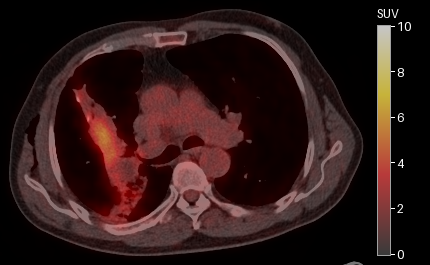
18F-FDG PET/CT, axial view; fused image.
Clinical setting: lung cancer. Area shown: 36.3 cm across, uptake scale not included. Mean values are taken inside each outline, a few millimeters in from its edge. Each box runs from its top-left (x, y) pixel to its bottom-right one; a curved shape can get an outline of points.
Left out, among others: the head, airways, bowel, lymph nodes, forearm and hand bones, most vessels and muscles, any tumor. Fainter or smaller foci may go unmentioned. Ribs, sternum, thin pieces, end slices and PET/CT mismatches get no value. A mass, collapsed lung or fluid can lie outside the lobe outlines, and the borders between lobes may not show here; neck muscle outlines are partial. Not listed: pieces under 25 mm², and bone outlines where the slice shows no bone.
The slice passes through the chest.
The left lower lobe is at (216, 146) to (298, 205), SUVmean 0.6. Right lower lobe at (140, 166) to (170, 213). Left upper lobe, (167, 34) to (306, 167), SUVmean 0.4. Right upper lobe (56, 51) to (141, 208) and (143, 166) to (161, 185): SUVmean 0.5. Aorta, (141, 86) to (177, 119) and (199, 148) to (230, 177), SUVmean 1.8. Pulmonary artery, (171, 89) to (237, 145) and (144, 142) to (160, 153), SUVmean 1.8. Left deep back muscles, (202, 211) to (235, 231), SUVmean 1.0. Right deep back muscles (155, 214) to (190, 236): SUVmean 0.8. Left scapula: outline (337, 141) (341, 143) (341, 149) (325, 162) (321, 183) (306, 196) (295, 200) (298, 194) (309, 191) (319, 181) (321, 164). The right scapula is at outline (25, 176) (41, 185) (55, 205) (71, 210) (76, 216) (55, 209) (41, 192) (27, 183). The sternum is at (152, 31) to (186, 46). The vertebrae (parts of three levels) are at (173, 162) to (206, 193) and (196, 195) to (207, 204) and (178, 197) to (187, 205) and (178, 202) to (209, 221) and (193, 222) to (198, 228). The right ribs are at (82, 45) to (110, 62) and (50, 126) to (63, 187) and outline (171, 187) (177, 197) (155, 224) (120, 234) (105, 228) (143, 219) (169, 197) and (70, 202) to (90, 224). Left ribs: outline (247, 32) (269, 38) (284, 52) (300, 77) (304, 94) (284, 58) (271, 45) and (304, 142) to (312, 176) and (206, 186) to (245, 215) and (276, 192) to (295, 213).
Increased uptake in the chest, right of the midline, next to the right upper lobe covers (86, 112) to (124, 169) (peak SUV 5.4 in this picture). A focus of increased uptake lies in the chest, right of the midline, at (111, 173) to (138, 211); peak SUV 3.7 in this picture.